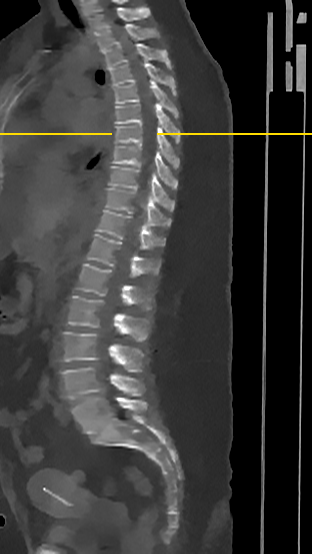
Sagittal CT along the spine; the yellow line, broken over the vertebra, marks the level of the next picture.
The line crosses the T7 vertebral body.
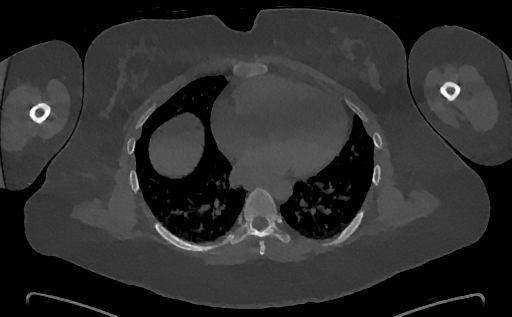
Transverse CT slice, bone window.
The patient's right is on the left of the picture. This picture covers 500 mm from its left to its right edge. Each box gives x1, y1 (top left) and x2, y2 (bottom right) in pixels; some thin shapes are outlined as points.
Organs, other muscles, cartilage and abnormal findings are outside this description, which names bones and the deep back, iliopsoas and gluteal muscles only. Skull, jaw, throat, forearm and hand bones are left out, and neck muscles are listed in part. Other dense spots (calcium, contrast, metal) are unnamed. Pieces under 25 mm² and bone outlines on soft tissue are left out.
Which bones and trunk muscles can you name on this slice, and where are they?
Anatomy:
- Part of T6: x1=259 y1=243 x2=264 y2=253
- T7 vertebra: x1=230 y1=188 x2=289 y2=244
- Left 4th rib: x1=346 y1=100 x2=367 y2=122
- Left 5th rib: x1=374 y1=134 x2=380 y2=148
- Left 6th rib: x1=372 y1=166 x2=379 y2=185
- Left 7th rib: x1=321 y1=212 x2=362 y2=245 and x1=276 y1=215 x2=283 y2=226
- Right 4th rib: x1=135 y1=106 x2=154 y2=128
- Right 5th rib: x1=127 y1=138 x2=134 y2=154
- Right 6th rib: x1=131 y1=171 x2=139 y2=194
- Right 7th rib: outline 240,216 243,218 242,224 229,241 210,250 178,247 167,241 157,228 157,225 162,226 183,242 205,245 220,241 234,231
- Sternum: x1=234 y1=62 x2=267 y2=76
- Left humerus: x1=441 y1=79 x2=461 y2=100
- Right humerus: x1=29 y1=101 x2=49 y2=123
- Left deep back muscles: x1=266 y1=238 x2=300 y2=257
- Right deep back muscles: x1=220 y1=237 x2=257 y2=259